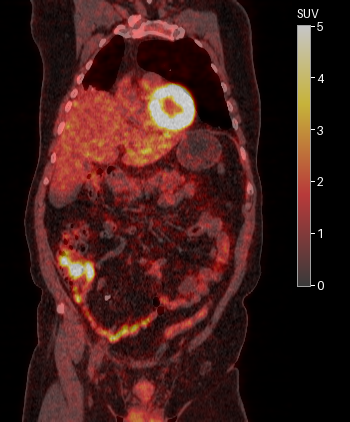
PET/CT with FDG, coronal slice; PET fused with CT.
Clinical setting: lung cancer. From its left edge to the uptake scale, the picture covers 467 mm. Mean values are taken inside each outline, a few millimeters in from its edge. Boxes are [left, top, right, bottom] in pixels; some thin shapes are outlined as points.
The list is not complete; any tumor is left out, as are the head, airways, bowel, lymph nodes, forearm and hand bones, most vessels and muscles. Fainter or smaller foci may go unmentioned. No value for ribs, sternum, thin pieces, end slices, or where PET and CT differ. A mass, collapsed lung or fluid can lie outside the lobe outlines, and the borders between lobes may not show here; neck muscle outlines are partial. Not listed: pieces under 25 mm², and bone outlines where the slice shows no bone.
The plane lies in the front part of the trunk.
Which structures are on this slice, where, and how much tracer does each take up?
Outlined structures:
Liver: [48, 92, 183, 207]; SUVmean 1.9
Right middle lobe: [82, 79, 114, 89]
Left upper lobe: [138, 39, 229, 128]; SUVmean 0.3
Right upper lobe: [85, 36, 122, 80]; SUVmean 0.4
Pancreas: [129, 169, 183, 202]; SUVmean 1.3
Stomach: [176, 131, 220, 170] and [117, 178, 139, 190]; SUVmean 0.7
Myocardium: [152, 86, 196, 132]; above SUV 5, the top of the scale
Right atrium: [115, 79, 137, 121]; SUVmean 1.7
Left ventricle: [162, 94, 190, 127]; SUVmean 4.9
Right ventricle: [133, 79, 165, 132]; SUVmean 2.1
Right femoral artery: [87, 345, 97, 374]
Right femoral vein: [96, 353, 100, 367]
Portal and splenic vein: [124, 144, 130, 149]
Pulmonary artery: [143, 71, 159, 80]
Right iliopsoas: [66, 315, 85, 359]; SUVmean 0.9
Right ilium: [57, 304, 62, 312]
Right clavicle: [128, 15, 140, 25]; SUVmean 1.5
Sternum: [134, 21, 172, 38]
Right ribs: [115, 26, 123, 37] and [100, 39, 104, 46] and [87, 62, 91, 68] and [77, 75, 83, 83] and [70, 90, 76, 97] and [65, 101, 70, 112] and [57, 122, 63, 134] and [51, 154, 55, 162] and [43, 178, 47, 183]
Left ribs: [194, 41, 200, 46] and [211, 64, 215, 72] and [221, 83, 224, 91] and [227, 101, 231, 112] and [232, 118, 237, 128] and [241, 148, 245, 158] and [247, 182, 252, 192]
There is increased uptake outside the named organs at [60, 257, 92, 278] and [133, 326, 135, 329] (highest among them: peak above SUV 5, the top of the scale).